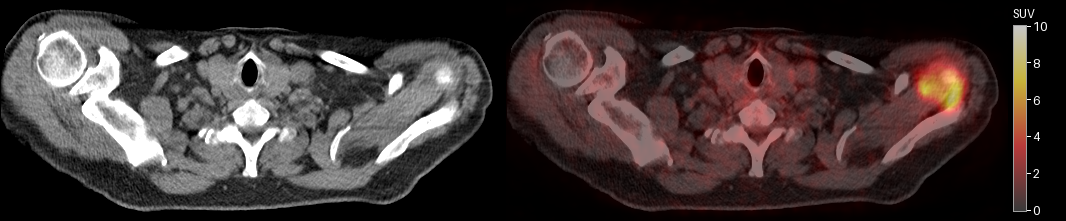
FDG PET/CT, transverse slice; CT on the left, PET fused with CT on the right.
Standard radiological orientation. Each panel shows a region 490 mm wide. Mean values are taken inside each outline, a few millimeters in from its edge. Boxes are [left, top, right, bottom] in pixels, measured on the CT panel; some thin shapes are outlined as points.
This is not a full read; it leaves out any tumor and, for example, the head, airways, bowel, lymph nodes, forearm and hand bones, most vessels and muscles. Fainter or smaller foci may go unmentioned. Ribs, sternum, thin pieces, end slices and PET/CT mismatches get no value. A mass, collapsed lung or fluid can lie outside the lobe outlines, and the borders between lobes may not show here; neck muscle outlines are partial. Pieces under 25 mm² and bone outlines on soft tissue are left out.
Lower neck.
Anatomy and uptake:
- Left lobe of the thyroid: [266, 68, 279, 95]
- Right lobe of the thyroid: [222, 79, 234, 97]
- Left paraspinal muscles (part): [260, 142, 297, 170]; mean SUV 0.9
- Right paraspinal muscles (part): [204, 145, 242, 172]; mean SUV 1.0
- Left clavicle: [320, 51, 366, 73]; mean SUV 0.5
- Right clavicle: [156, 47, 188, 64]; mean SUV 0.5
- Left humerus: [429, 63, 457, 93]; overlapped by the focus
- Right humerus: [37, 30, 86, 87]; mean SUV 0.8
- Left scapula: outline 455,90 456,112 450,119 417,135 390,160 376,162 389,144 418,119 438,110 445,103 446,96 and [388, 72, 421, 96] and [331, 133, 343, 158]; mean SUV 1.2
- Right scapula: outline 100,46 108,49 118,62 118,81 107,94 108,99 123,104 151,126 159,140 163,164 157,157 133,164 106,131 83,113 84,96 69,94 86,69 99,63; mean SUV 1.1
- Vertebrae (parts of two levels): [232, 100, 268, 125] and [206, 128, 236, 144] and [266, 128, 279, 132] and [280, 128, 293, 139] and outline 235,131 251,145 264,133 274,133 260,146 254,162 254,176 243,173 246,169 243,148 226,138; mean SUV 1.9
- Right rib: [199, 129, 208, 135]
A focus of increased uptake lies at the edge of the left humerus, at [410, 63, 459, 111]; SUV up to 8.4 here.